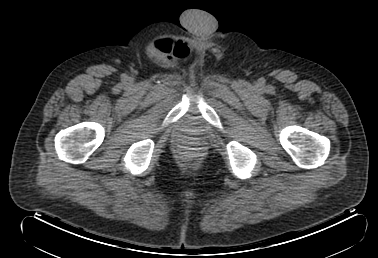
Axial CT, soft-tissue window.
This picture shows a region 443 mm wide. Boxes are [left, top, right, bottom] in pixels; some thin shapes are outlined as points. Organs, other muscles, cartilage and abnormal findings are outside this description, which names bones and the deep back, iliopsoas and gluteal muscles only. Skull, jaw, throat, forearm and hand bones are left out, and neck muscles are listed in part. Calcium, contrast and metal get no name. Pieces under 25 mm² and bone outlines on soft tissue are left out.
Pelvic level.
| Structure | Location |
|---|---|
| left ischium | [227, 141, 255, 178] |
| left pubic bone | [196, 95, 221, 129] |
| right ischium | [124, 139, 153, 174] |
| right pubic bone | [163, 95, 189, 124] |
| left femur | [279, 125, 329, 168] |
| right femur | [54, 121, 104, 163] |
| left gluteus maximus | [203, 171, 336, 232] |
| right gluteus maximus | [42, 161, 166, 228] |
| left iliopsoas | [279, 102, 298, 122] |
| right iliopsoas | [89, 95, 108, 120] |